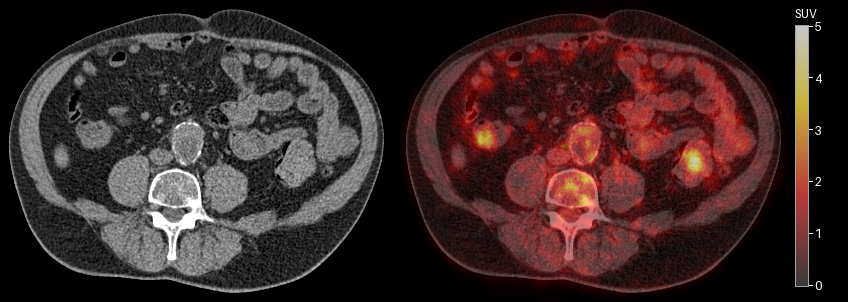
FDG PET/CT, transverse slice; left: CT; right: fused PET/CT.
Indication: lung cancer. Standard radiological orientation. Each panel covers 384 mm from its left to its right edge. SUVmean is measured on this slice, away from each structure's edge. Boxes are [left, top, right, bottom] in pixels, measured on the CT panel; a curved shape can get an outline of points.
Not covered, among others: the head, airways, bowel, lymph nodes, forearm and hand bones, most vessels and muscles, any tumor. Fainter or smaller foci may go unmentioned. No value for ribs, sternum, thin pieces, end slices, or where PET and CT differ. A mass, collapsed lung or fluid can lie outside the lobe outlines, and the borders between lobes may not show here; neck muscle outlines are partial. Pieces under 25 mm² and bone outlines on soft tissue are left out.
Abdominal level.
Structures:
- Liver: [54, 145, 67, 166]
- Aorta: [172, 122, 202, 163]; SUVmean about 1.9
- Inferior vena cava: [149, 148, 171, 164]; SUVmean about 1.7
- Left deep back muscles: [180, 227, 239, 272]; SUVmean about 0.8
- Right deep back muscles: [105, 221, 165, 267]; SUVmean about 0.9
- Left psoas: [206, 165, 245, 210]; SUVmean about 1.0
- Right psoas: [111, 156, 148, 204]; SUVmean about 0.9
- Vertebra: [149, 170, 211, 260]; SUVmean about 2.1
There is also increased uptake at [294, 154, 301, 167] (peak SUV 4.7 in this picture), outside the named organs.